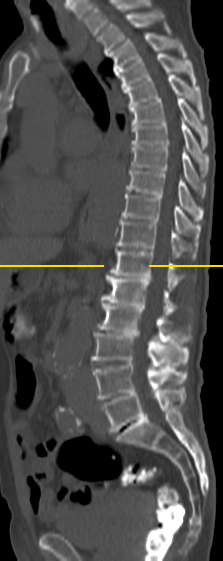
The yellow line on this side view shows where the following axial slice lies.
The line crosses the T12 vertebral body.
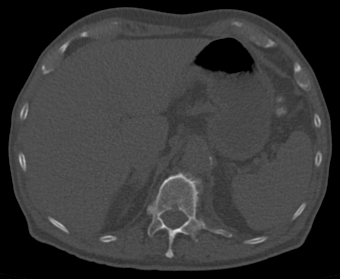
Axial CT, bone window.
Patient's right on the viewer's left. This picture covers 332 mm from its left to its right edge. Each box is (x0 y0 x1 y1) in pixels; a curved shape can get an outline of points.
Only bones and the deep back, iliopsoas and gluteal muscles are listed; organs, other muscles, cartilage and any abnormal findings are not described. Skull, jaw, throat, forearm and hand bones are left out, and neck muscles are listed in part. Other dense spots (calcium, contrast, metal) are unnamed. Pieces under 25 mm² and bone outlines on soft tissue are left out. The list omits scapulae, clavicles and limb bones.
[{"structure": "T12 vertebra", "location": "(147 173 201 256)"}, {"structure": "left 7th rib", "location": "(299 84 308 89)"}, {"structure": "left 8th rib", "location": "(313 113 320 126)"}, {"structure": "left 9th rib", "location": "(315 151 322 164)"}, {"structure": "left 10th rib", "location": "(293 202 305 218)"}, {"structure": "left 11th rib", "location": "(246 236 266 243)"}, {"structure": "left 12th rib", "location": "(215 230 231 236) and (198 220 205 227)"}, {"structure": "right 7th rib", "location": "(42 65 49 73)"}, {"structure": "right 8th rib", "location": "(21 102 28 118)"}, {"structure": "right 9th rib", "location": "(19 151 24 170)"}, {"structure": "right 10th rib", "location": "(49 216 68 232)"}, {"structure": "right 11th rib", "location": "(99 236 115 241)"}, {"structure": "left deep back muscles", "location": "(176 234 241 260)"}, {"structure": "right deep back muscles", "location": "(107 230 165 255)"}]